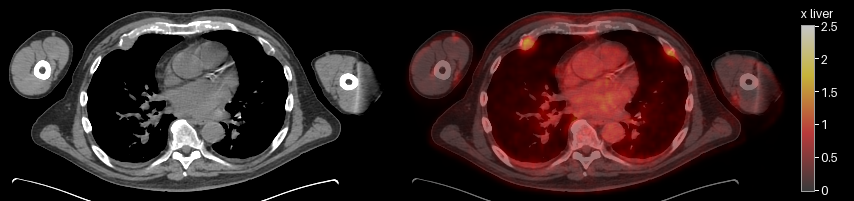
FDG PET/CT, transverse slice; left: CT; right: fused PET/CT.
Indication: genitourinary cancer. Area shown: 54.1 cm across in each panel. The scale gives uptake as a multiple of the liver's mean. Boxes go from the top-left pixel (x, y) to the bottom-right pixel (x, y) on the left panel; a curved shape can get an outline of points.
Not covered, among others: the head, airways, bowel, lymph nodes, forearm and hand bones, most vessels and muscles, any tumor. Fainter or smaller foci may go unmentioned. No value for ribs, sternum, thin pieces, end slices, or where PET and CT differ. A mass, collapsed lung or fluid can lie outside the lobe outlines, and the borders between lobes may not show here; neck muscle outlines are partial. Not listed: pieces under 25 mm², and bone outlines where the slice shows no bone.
The slice passes through the chest.
Outlined structures:
Left lower lobe: (212, 108) to (281, 159); mean uptake 0.5 times the liver's
Right lower lobe: (88, 97) to (172, 162) and (153, 102) to (165, 114); mean uptake 0.4 times the liver's
Right middle lobe: (88, 62) to (156, 105); mean uptake 0.3 times the liver's
Left upper lobe: (202, 31) to (286, 118); mean uptake 0.3 times the liver's
Right upper lobe: (102, 35) to (181, 73); mean uptake 0.3 times the liver's
Left atrium: (173, 81) to (225, 114); mean uptake 0.9 times the liver's
Aorta: (171, 52) to (200, 77) and (201, 122) to (223, 143); mean uptake 0.9 times the liver's
Main pulmonary artery: (200, 46) to (223, 66)
Left deep back muscles: (190, 159) to (218, 173); mean uptake 0.3 times the liver's
Right deep back muscles: (158, 161) to (182, 177); mean uptake 0.3 times the liver's
Left humerus: (339, 73) to (358, 90); mean uptake 0.3 times the liver's
Right humerus: (34, 60) to (50, 79); mean uptake 0.2 times the liver's
Sternum: (168, 22) to (197, 33)
Vertebrae (parts of two levels): (172, 123) to (200, 148) and (192, 151) to (199, 154) and (173, 152) to (180, 155) and (173, 154) to (200, 168); mean uptake 0.7 times the liver's
Right ribs: (120, 30) to (135, 43) and (91, 56) to (100, 71) and (80, 91) to (87, 105) and (82, 117) to (90, 132) and (92, 145) to (111, 166) and (150, 145) to (172, 167)
Left ribs: (259, 37) to (273, 49) and (284, 66) to (291, 79) and (286, 94) to (292, 110) and (272, 127) to (287, 150) and (199, 144) to (228, 165)
There is a focus of increased uptake in the chest, right of the midline, next to a right rib (peak uptake 1.6 times the liver's mean), at (124, 39) to (129, 45).